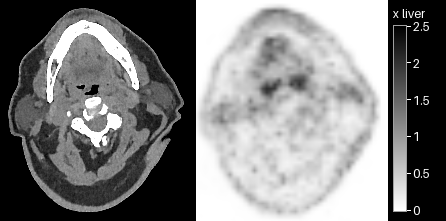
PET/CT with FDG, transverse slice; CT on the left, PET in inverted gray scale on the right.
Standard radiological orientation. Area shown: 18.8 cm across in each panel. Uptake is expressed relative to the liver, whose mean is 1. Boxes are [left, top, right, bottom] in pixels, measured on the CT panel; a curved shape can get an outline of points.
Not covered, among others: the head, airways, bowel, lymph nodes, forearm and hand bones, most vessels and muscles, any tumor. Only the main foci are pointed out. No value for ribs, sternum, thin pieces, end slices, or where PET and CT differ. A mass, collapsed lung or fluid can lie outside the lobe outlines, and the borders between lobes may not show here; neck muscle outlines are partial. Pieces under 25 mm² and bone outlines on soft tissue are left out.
Level of the upper cervical spine.
Structures:
- Cervical vertebrae (parts of two levels): [86, 97, 99, 104] and [82, 103, 112, 119] and [103, 114, 119, 132] and [71, 119, 82, 128] and [76, 123, 87, 132]
There is a focus of increased uptake at the level of the upper neck, near the midline, in front of the spine (peak uptake 2.0 times the liver's mean), at [93, 75, 110, 89]. A focus of increased uptake lies at the level of the upper neck, right of the midline, in front of the spine, at [65, 79, 84, 96]; peak uptake 2.0 times the liver's mean. There is a focus of increased uptake at the level of the upper neck, over 4 cm in front of the spine (peak uptake 1.6 times the liver's mean), at [70, 39, 77, 46]. A focus of increased uptake lies at the level of the upper neck, right of the midline, in front of the spine, at [70, 53, 77, 60]; peak uptake 1.6 times the liver's mean.